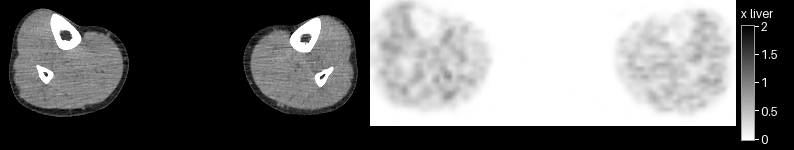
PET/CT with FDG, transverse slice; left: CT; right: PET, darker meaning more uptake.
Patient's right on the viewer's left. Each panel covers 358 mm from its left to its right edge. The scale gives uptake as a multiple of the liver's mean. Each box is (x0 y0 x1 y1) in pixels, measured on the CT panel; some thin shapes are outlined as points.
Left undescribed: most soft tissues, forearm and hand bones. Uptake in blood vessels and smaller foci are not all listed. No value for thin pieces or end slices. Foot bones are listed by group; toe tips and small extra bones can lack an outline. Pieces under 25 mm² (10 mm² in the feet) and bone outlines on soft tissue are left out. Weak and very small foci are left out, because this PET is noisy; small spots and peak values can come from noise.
Lower legs.
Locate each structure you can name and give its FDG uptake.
The left fibula is at (315 67 332 86). The right fibula is at (37 65 52 83). Left tibia, (290 18 320 52), mean uptake 0.1 times the liver's. Right tibia (50 14 80 50): mean uptake 0.2 times the liver's.